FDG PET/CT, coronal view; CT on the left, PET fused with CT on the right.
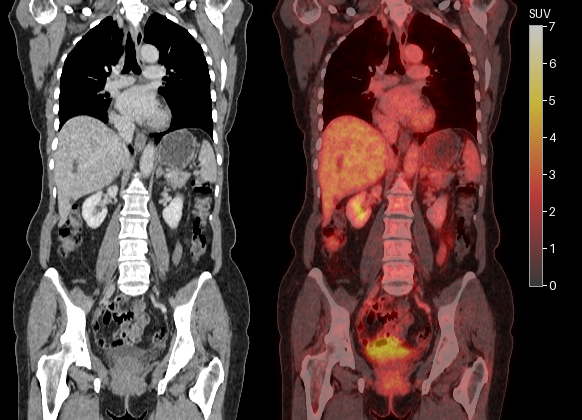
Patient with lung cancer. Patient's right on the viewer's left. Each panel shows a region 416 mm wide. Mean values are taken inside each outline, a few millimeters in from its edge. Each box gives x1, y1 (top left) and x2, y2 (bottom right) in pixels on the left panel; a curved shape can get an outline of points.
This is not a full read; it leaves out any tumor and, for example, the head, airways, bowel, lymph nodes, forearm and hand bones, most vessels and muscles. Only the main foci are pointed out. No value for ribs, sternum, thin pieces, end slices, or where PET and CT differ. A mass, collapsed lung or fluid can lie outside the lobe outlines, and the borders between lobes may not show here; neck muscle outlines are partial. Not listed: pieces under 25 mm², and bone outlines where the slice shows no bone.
The plane lies in the middle of the trunk.
Left adrenal at x1=155 y1=165 x2=164 y2=177. The right adrenal is at x1=112 y1=172 x2=117 y2=179. Bladder, x1=106 y1=347 x2=142 y2=357, SUV up to 5.1 here. Left kidney at x1=162 y1=193 x2=183 y2=228. The right kidney is at x1=81 y1=191 x2=106 y2=228 and x1=106 y1=184 x2=117 y2=198, mean SUV 3.1, similar to the liver. Liver, x1=54 y1=116 x2=122 y2=226 and x1=125 y1=159 x2=130 y2=166, mean SUV 3.2. Lower lobe of the left lung, x1=155 y1=92 x2=211 y2=141, mean SUV 0.6, well below the liver. Lower lobe of the right lung x1=59 y1=101 x2=106 y2=128: mean SUV 0.7, well below the liver. The middle lobe of the right lung is at x1=59 y1=88 x2=109 y2=106, mean SUV 0.7, well below the liver. Upper lobe of the left lung x1=144 y1=13 x2=209 y2=96: mean SUV 0.6, well below the liver. Upper lobe of the right lung x1=59 y1=17 x2=122 y2=93: mean SUV 0.6, well below the liver. Pancreas, x1=170 y1=172 x2=189 y2=186, mean SUV 1.7, below the liver. The spleen is at x1=198 y1=141 x2=216 y2=181, mean SUV 2.2, below the liver. Stomach with its contents x1=157 y1=129 x2=195 y2=170: mean SUV 1.5, below the liver. Heart muscle, x1=151 y1=109 x2=169 y2=128, mean SUV 2.8, similar to the liver. Left atrium x1=117 y1=86 x2=155 y2=119: mean SUV 2.3, below the liver. The right atrium is at x1=110 y1=112 x2=129 y2=126, mean SUV 2.2, below the liver. The aorta is at x1=139 y1=142 x2=154 y2=175 and x1=141 y1=45 x2=158 y2=63, mean SUV 2.5, below the liver. Right iliac vein: x1=104 y1=285 x2=113 y2=299. IVC, x1=115 y1=120 x2=134 y2=166, mean SUV 2.5, below the liver. The portal or splenic vein is at x1=165 y1=172 x2=173 y2=177. The pulmonary artery is at x1=106 y1=77 x2=133 y2=89 and x1=144 y1=67 x2=160 y2=78, mean SUV 2.0, below the liver. The left gluteus medius is at x1=195 y1=279 x2=227 y2=355, mean SUV 0.7. Right gluteus medius, x1=27 y1=277 x2=55 y2=359, mean SUV 0.7. Left gluteus minimus at x1=193 y1=326 x2=204 y2=353. Right gluteus minimus, outline 57,300 61,300 66,309 67,321 65,329 58,339 58,344 43,353 43,349 51,342 57,329 57,321 59,320, mean SUV 1.0. Left psoas muscle x1=149 y1=202 x2=166 y2=271: mean SUV 0.7. Left iliacus muscle x1=175 y1=281 x2=193 y2=303: mean SUV 0.6. The right psoas muscle is at x1=97 y1=206 x2=119 y2=282, mean SUV 0.8. Right iliopsoas muscle, x1=68 y1=287 x2=92 y2=310, mean SUV 0.7. Left iliac bone, acetabulum and ischium outline 202,272 208,272 210,276 203,281 196,292 188,317 188,331 193,351 186,360 185,365 181,366 166,381 163,393 158,393 157,382 165,378 177,336 174,311 176,307 185,304 190,299 197,286 198,277: mean SUV 1.0. The right iliac bone and acetabulum are at outline 48,268 56,270 59,284 66,295 74,306 83,311 83,333 87,355 89,356 89,368 76,363 78,349 73,344 65,344 60,338 66,329 68,309 62,294 57,290 51,277 45,275, mean SUV 1.0. Right ischium at x1=94 y1=379 x2=99 y2=391. Sacrum, x1=120 y1=285 x2=147 y2=295, mean SUV 1.4. The left clavicle is at x1=175 y1=2 x2=184 y2=8. Right clavicle at x1=83 y1=7 x2=89 y2=14. Left femur, x1=189 y1=358 x2=222 y2=419, mean SUV 0.9. The right femur is at x1=37 y1=341 x2=79 y2=419, mean SUV 0.9. Left humerus, x1=205 y1=0 x2=230 y2=12, mean SUV 0.6. Right humerus x1=29 y1=0 x2=56 y2=23: mean SUV 0.8. Left scapula, x1=205 y1=7 x2=221 y2=33 and x1=221 y1=60 x2=225 y2=87 and x1=190 y1=2 x2=195 y2=8, mean SUV 1.0. The right scapula is at x1=65 y1=6 x2=70 y2=12. Vertebrae (parts of 8 levels) x1=117 y1=0 x2=139 y2=5 and x1=125 y1=4 x2=142 y2=18 and x1=129 y1=17 x2=139 y2=25 and x1=126 y1=174 x2=147 y2=192 and x1=121 y1=195 x2=149 y2=215 and x1=118 y1=217 x2=147 y2=237 and x1=118 y1=240 x2=146 y2=260 and x1=118 y1=261 x2=149 y2=282: mean SUV 2.0. The right ribs are at x1=90 y1=21 x2=99 y2=27 and x1=74 y1=37 x2=80 y2=42 and x1=62 y1=54 x2=66 y2=61 and x1=57 y1=69 x2=61 y2=78 and x1=54 y1=88 x2=58 y2=98 and x1=54 y1=105 x2=58 y2=113 and x1=55 y1=120 x2=58 y2=130 and x1=52 y1=139 x2=56 y2=147 and x1=49 y1=159 x2=52 y2=168 and x1=53 y1=187 x2=55 y2=196. Left ribs at x1=165 y1=15 x2=177 y2=21 and x1=188 y1=30 x2=196 y2=36 and x1=201 y1=45 x2=206 y2=50 and x1=206 y1=56 x2=211 y2=65 and x1=209 y1=71 x2=213 y2=80 and x1=211 y1=90 x2=214 y2=100 and x1=212 y1=111 x2=216 y2=121 and x1=212 y1=131 x2=216 y2=143 and x1=217 y1=154 x2=220 y2=162 and x1=215 y1=186 x2=217 y2=194.
On PET there is increased uptake at x1=106 y1=345 x2=132 y2=355 and x1=134 y1=349 x2=139 y2=351, in or next to the bladder (brightest of these: SUV up to 5.1 here). Increased uptake in or close to the right kidney lies at x1=93 y1=206 x2=95 y2=211 and x1=95 y1=214 x2=98 y2=216; brightest of these: SUV up to 4.9 here.